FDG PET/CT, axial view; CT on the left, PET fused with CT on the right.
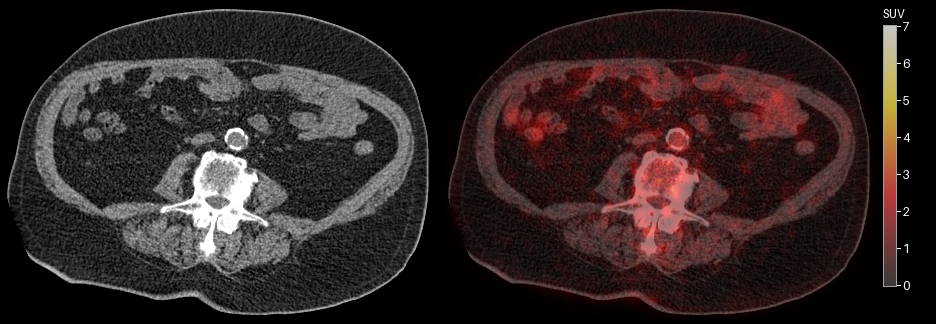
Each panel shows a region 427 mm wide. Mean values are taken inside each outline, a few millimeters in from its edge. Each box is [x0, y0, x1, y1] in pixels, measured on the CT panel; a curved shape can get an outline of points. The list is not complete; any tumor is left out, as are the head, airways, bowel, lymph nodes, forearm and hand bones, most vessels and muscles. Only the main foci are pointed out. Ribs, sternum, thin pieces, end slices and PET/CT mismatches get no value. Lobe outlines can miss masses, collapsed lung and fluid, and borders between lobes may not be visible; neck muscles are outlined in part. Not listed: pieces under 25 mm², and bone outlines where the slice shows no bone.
Abdominal level.
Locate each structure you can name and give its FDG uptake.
Aorta, [224, 128, 247, 149], mean SUV 1.9. IVC at [192, 133, 213, 143]. The left paraspinal muscles are at [218, 225, 288, 271], mean SUV 0.9. Right paraspinal muscles [126, 215, 199, 266]: mean SUV 0.6. The left psoas muscle is at [255, 173, 283, 211], mean SUV 0.8. The right psoas muscle is at [160, 155, 188, 197], mean SUV 0.8. Vertebrae (parts of two levels) outline 204,153 242,159 243,172 254,175 256,180 250,182 240,203 246,212 259,216 267,224 240,218 236,228 232,229 228,216 220,212 214,221 211,240 206,240 211,229 211,211 201,212 196,221 190,212 179,209 163,211 167,205 192,198 195,175 and [198, 212, 210, 226] and [217, 215, 230, 232] and [203, 241, 213, 252]: mean SUV 1.9.